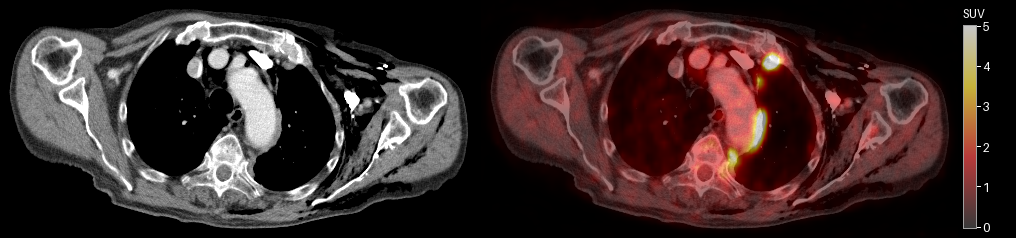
18F-FDG PET/CT, axial view; left: CT; right: fused PET/CT.
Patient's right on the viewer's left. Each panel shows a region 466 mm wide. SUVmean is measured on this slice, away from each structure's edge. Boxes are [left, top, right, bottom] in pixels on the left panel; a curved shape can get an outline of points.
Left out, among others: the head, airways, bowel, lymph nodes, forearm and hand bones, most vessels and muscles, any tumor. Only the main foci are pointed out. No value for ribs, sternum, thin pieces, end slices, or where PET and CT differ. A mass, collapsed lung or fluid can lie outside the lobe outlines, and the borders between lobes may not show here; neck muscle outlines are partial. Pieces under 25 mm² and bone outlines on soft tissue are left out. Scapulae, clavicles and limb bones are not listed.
Thoracic level.
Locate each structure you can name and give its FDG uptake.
Left upper lobe, [255, 66, 334, 190], SUVmean about 0.5. Right upper lobe, [127, 42, 226, 175], SUVmean about 0.6. Aorta [230, 71, 275, 145]: SUVmean about 1.5. Left deep back muscles [224, 191, 252, 209]: SUVmean about 0.8. Right deep back muscles [179, 187, 214, 207]: SUVmean about 0.8. Sternum at [209, 22, 280, 46]. Vertebrae (parts of two levels), [212, 134, 243, 162] and outline 213,157 235,163 238,176 252,188 254,198 232,187 220,195 214,187 206,184 187,187 189,177 210,169, SUVmean about 1.6. Right ribs: [176, 25, 196, 42] and [139, 33, 168, 64] and [119, 103, 126, 121] and [122, 139, 134, 155] and [199, 154, 209, 168] and [141, 170, 166, 181]. The left ribs are at [291, 43, 309, 69] and [321, 82, 334, 106] and [336, 133, 343, 145] and [327, 157, 337, 172] and [241, 162, 254, 183] and [287, 185, 315, 199].
There is a focus of increased uptake in the chest, left of the midline, next to the left upper lobe and a left rib (peak over SUV 5, where the scale ends), at [281, 52, 299, 70]. Focal uptake in the left lung field, in or next to the left upper lobe, at [269, 109, 285, 152]: peak over SUV 5, where the scale ends. There is a focus of increased uptake in the chest, left of the midline, next to the left upper lobe and a left rib (peak SUV 4.8 in this picture), at [246, 148, 257, 168]. There is a focus of increased uptake in the left lung field, in or next to the left upper lobe (peak SUV 4.0 in this picture), at [276, 77, 281, 86].